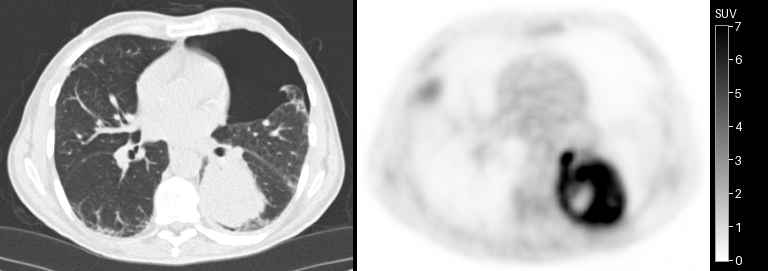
PET/CT with FDG, transverse slice (lung window); left: CT; right: PET, darker meaning more uptake.
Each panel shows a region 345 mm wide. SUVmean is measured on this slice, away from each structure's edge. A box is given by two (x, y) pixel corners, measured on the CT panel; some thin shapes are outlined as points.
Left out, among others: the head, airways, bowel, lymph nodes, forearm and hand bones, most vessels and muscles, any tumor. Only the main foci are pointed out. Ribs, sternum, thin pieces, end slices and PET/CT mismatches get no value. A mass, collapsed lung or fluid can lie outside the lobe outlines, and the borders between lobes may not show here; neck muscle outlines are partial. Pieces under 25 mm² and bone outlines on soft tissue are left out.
The slice passes through the chest.
Lower lobe of the left lung: outline (240, 151) (257, 156) (294, 187) (284, 211) (264, 227) (250, 232) (258, 224) (261, 211) (269, 205) (270, 199) (260, 170) (241, 156) and (200, 158)-(207, 172). Lower lobe of the right lung, (61, 141)-(168, 237) and (131, 131)-(140, 143), mean SUV 0.4. The middle lobe of the right lung is at (54, 44)-(171, 180), mean SUV 0.5. Upper lobe of the left lung (212, 81)-(308, 186): mean SUV 0.6. The upper lobe of the right lung is at (74, 34)-(174, 64), mean SUV 0.3. Left atrium, (148, 113)-(211, 143), mean SUV 1.7. Right atrium (137, 67)-(162, 107): mean SUV 1.4. The aorta is at (171, 150)-(200, 178), mean SUV 1.5. Right ventricular outflow tract where it becomes the main pulmonary artery (178, 55)-(222, 94): mean SUV 1.4. Left paraspinal muscles (181, 238)-(220, 255): mean SUV 1.5. The right paraspinal muscles are at (141, 239)-(170, 255), mean SUV 1.3. The left scapula is at (308, 172)-(323, 195). Right scapula: (25, 159)-(45, 194). The sternum is at (168, 19)-(210, 36). Vertebrae (parts of two levels) (157, 178)-(196, 224) and (158, 232)-(196, 244) and (172, 247)-(177, 255): mean SUV 2.0. Right ribs: (66, 44)-(86, 64) and (51, 85)-(59, 104) and (47, 131)-(53, 157) and (55, 182)-(73, 220). Left ribs at (277, 42)-(297, 60) and (308, 87)-(314, 104) and (309, 125)-(314, 146) and (297, 165)-(308, 198) and outline (197, 218) (203, 229) (216, 233) (235, 237) (248, 238) (261, 235) (264, 237) (244, 244) (221, 243) (196, 227).
Increased uptake in the chest, left of the midline, next to the lower lobe of the left lung covers (196, 147)-(269, 233) (peak above the display maximum of SUV 7). There is a focus of increased uptake in the right lung field, in or next to the middle lobe of the right lung (SUV up to 3.0 here), at (66, 85)-(78, 97).